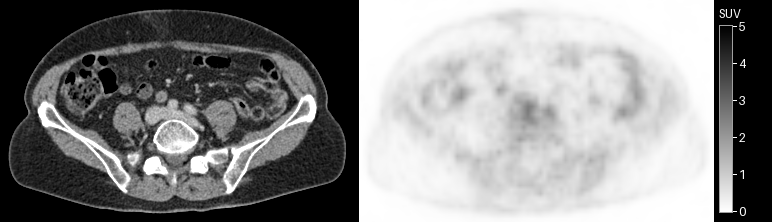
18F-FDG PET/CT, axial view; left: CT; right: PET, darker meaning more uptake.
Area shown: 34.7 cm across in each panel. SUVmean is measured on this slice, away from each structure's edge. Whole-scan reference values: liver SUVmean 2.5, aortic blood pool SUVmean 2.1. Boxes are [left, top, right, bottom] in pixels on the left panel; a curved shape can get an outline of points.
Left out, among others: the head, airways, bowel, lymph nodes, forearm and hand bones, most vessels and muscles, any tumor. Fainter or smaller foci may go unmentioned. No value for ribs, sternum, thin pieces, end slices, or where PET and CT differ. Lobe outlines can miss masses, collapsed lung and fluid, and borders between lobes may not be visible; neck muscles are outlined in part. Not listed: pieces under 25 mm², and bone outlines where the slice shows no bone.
Pelvic level.
[{"structure": "left common iliac artery", "location": "[184, 104, 198, 114]"}, {"structure": "right common iliac artery", "location": "[167, 100, 176, 110]"}, {"structure": "left iliac vein", "location": "[164, 111, 200, 128]"}, {"structure": "right common iliac vein", "location": "[145, 106, 164, 125]", "uptake": "SUVmean 1.5, below the liver"}, {"structure": "left deep back muscles", "location": "[181, 175, 220, 199]", "uptake": "SUVmean 0.8"}, {"structure": "right deep back muscles", "location": "[131, 172, 170, 199]", "uptake": "SUVmean 0.8"}, {"structure": "left gluteus medius", "location": "[250, 121, 306, 168]", "uptake": "SUVmean 0.6"}, {"structure": "right gluteus medius", "location": "outline 48,129 75,138 100,160 103,170 65,153 50,139", "uptake": "SUVmean 0.5"}, {"structure": "left psoas", "location": "[205, 101, 235, 133]", "uptake": "SUVmean 0.6"}, {"structure": "left iliacus", "location": "outline 288,112 290,113 278,125 263,136 249,142 237,143 242,135 257,131"}, {"structure": "right psoas", "location": "[113, 103, 140, 133]", "uptake": "SUVmean 0.6"}, {"structure": "right iliacus", "location": "[70, 124, 107, 146]"}, {"structure": "left ilium", "location": "outline 305,94 312,95 315,101 312,119 294,123 274,134 250,157 243,176 227,193 224,175 233,159 233,147 238,149 267,137 294,113", "uptake": "SUVmean 1.0"}, {"structure": "right ilium", "location": "outline 42,100 52,103 58,116 71,129 118,158 129,175 126,193 117,187 105,164 81,140 56,126 42,123 37,111", "uptake": "SUVmean 0.9"}, {"structure": "sacrum", "location": "[193, 147, 227, 165] and [128, 152, 140, 163]"}, {"structure": "vertebra", "location": "[154, 120, 198, 151] and [150, 163, 166, 173] and [191, 166, 201, 171]", "uptake": "SUVmean 1.4"}]